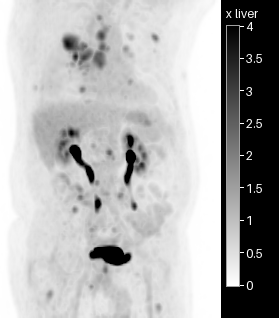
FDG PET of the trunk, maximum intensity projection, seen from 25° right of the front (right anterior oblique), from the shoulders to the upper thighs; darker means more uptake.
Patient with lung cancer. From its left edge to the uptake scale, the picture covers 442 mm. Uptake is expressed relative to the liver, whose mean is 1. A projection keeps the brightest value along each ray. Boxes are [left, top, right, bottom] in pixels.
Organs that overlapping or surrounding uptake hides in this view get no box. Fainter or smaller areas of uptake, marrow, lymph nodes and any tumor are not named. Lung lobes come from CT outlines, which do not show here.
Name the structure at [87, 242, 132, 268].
Urinary bladder, peak above 4 times the liver's mean, the top of the scale.
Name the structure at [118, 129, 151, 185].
Left kidney, peak above 4 times the liver's mean, the top of the scale.
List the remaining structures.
Right kidney: [49, 127, 85, 178]; peak above 4 times the liver's mean, the top of the scale
Liver: [31, 100, 140, 180]; projected value about 1.1 x the liver's mean
An area of increased uptake lies in the chest, right of the midline, covering [61, 24, 110, 70]; peak uptake 3.8 times the liver's mean. Focal uptake over the spine, at [106, 149, 111, 155]: peak uptake 2.5 times the liver's mean. A focus of increased uptake lies in the chest, left of the midline, at [152, 34, 159, 40]; peak uptake 2.2 times the liver's mean.
Further areas of uptake project over the abdomen or pelvis at [76, 152, 95, 183], [94, 194, 102, 213] and [130, 202, 137, 210]; brightest of these: peak above 4 times the liver's mean, the top of the scale.